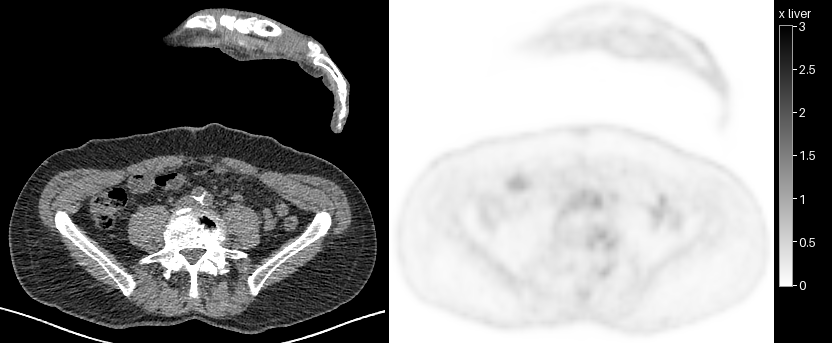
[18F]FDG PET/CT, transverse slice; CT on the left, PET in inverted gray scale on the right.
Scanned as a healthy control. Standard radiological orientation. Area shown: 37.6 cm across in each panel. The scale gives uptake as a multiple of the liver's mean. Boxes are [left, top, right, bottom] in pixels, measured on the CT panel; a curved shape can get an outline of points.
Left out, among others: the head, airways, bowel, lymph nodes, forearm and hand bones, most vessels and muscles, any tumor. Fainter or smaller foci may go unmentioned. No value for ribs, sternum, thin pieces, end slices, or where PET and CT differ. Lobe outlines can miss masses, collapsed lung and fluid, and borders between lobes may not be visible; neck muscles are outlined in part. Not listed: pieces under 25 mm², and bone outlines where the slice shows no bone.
Level of the iliac crests.
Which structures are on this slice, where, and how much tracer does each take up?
Structures:
Left common iliac artery: [202, 193, 212, 206]
Right common iliac artery: [192, 187, 204, 201]
Right common iliac vein: [176, 197, 189, 207]
Left deep back muscles: [202, 279, 246, 315]; mean uptake 0.2 times the liver's
Right deep back muscles: [138, 273, 188, 312]; mean uptake 0.3 times the liver's
Left gluteus medius: outline 313,244 318,245 317,255 305,267 280,283 267,284 279,267; mean uptake 0.2 times the liver's
Right gluteus medius: outline 64,242 71,242 97,262 114,281 114,286 105,286 78,266 68,257; mean uptake 0.2 times the liver's
Left psoas: [224, 205, 258, 247]; mean uptake 0.2 times the liver's
Right psoas: [129, 207, 168, 247]; mean uptake 0.2 times the liver's
Left ilium: outline 322,210 331,219 326,232 275,267 253,295 250,276 305,233 318,211; mean uptake 0.3 times the liver's
Right ilium: outline 59,210 67,214 87,241 131,276 135,286 128,297 97,261 56,227 55,214; mean uptake 0.4 times the liver's
Vertebrae (parts of two levels): [178, 208, 188, 213] and outline 187,214 195,217 207,230 217,230 215,240 219,247 246,254 246,257 225,257 221,273 221,268 211,258 202,260 195,273 195,297 190,295 192,276 180,260 172,264 168,277 165,274 169,273 169,268 160,261 142,263 142,259 165,246 167,225 176,217 and [201, 261, 215, 273] and [173, 264, 180, 269]; mean uptake 0.4 times the liver's